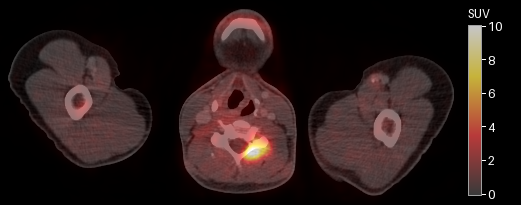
FDG PET/CT, transverse slice; PET fused with CT.
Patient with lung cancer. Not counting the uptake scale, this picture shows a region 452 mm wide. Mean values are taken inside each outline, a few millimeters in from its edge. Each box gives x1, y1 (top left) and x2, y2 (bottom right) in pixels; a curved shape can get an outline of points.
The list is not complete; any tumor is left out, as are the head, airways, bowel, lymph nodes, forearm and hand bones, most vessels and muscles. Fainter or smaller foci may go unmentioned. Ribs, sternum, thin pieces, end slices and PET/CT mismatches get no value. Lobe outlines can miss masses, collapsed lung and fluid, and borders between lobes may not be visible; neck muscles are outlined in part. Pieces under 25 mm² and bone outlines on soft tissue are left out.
Level of the middle cervical spine.
Anatomy and uptake:
- Left humerus: x1=374 y1=108 x2=400 y2=146; SUVmean 1.2
- Right humerus: x1=65 y1=84 x2=91 y2=119; SUVmean 1.3
- Cervical vertebrae (parts of two levels): x1=234 y1=121 x2=248 y2=127 and outline 220,121 224,126 231,124 231,130 237,135 247,135 252,128 256,128 251,139 242,136 225,138 235,154 242,154 249,143 261,137 267,143 263,147 252,148 237,162 227,148 212,143 211,138 215,132 226,134
A focus of increased uptake lies at the level of the middle of the neck, left of the midline, next to the spine, at x1=240 y1=131 x2=272 y2=163; peak above SUV 10, the top of the scale.